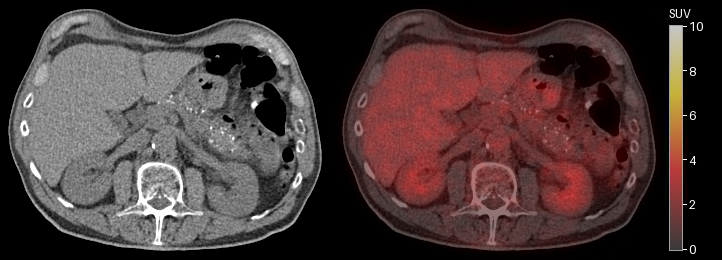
18F-FDG PET/CT, axial view; CT on the left, PET fused with CT on the right.
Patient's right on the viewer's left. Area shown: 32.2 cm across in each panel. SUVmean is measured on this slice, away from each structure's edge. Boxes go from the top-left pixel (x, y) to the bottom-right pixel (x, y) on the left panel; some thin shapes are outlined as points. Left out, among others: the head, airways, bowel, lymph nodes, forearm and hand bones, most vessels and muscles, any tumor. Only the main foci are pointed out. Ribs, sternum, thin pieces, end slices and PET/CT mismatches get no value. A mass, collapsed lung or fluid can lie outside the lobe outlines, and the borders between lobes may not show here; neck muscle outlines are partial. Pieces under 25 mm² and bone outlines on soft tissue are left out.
The slice passes through the abdomen.
Outlined structures:
- Left kidney: (207, 163) to (258, 214); SUVmean 2.6, above the liver
- Right kidney: (62, 152) to (111, 204); SUVmean 2.6, above the liver
- Liver: (28, 43) to (203, 185); SUVmean 2.2
- Pancreas: (138, 102) to (171, 127) and outline (185, 98) (191, 98) (193, 102) (197, 103) (198, 108) (195, 114) (206, 118) (211, 124) (202, 128) (196, 122) (196, 118) (182, 105); SUVmean 1.8, below the liver
- Stomach: (179, 71) to (228, 108); SUVmean 2.2, similar to the liver
- Aorta: (152, 131) to (175, 153); SUVmean 2.2, similar to the liver
- Inferior vena cava: (127, 129) to (148, 150); SUVmean 1.4, below the liver
- Left deep back muscles: (164, 215) to (232, 244); SUVmean 0.7
- Right deep back muscles: (81, 214) to (154, 242); SUVmean 0.7
- Left psoas: (185, 169) to (203, 204); SUVmean 0.8
- Right psoas: (113, 163) to (131, 202); SUVmean 0.9
- Vertebra: outline (149, 162) (174, 166) (181, 178) (181, 201) (187, 208) (201, 212) (180, 216) (165, 214) (161, 219) (160, 244) (153, 242) (156, 236) (154, 214) (135, 211) (119, 214) (138, 202) (138, 171); SUVmean 1.5
- Right ribs: (24, 94) to (32, 107) and (21, 120) to (27, 134) and (30, 163) to (40, 177) and (58, 198) to (71, 205)
- Left ribs: (296, 140) to (303, 151) and (293, 172) to (301, 187) and (252, 211) to (268, 218)